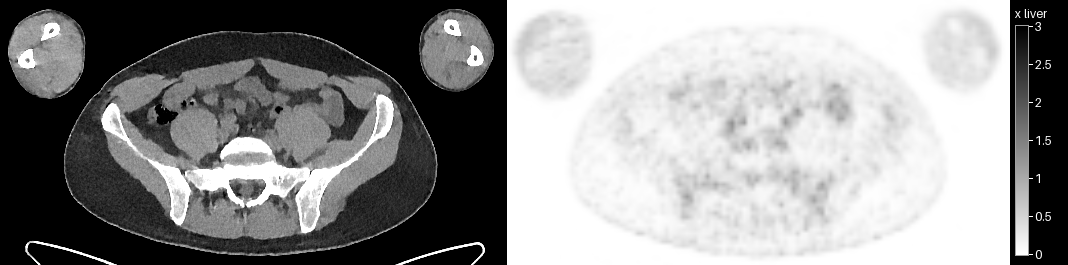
PET/CT with FDG, axial slice; left: CT; right: PET, darker meaning more uptake.
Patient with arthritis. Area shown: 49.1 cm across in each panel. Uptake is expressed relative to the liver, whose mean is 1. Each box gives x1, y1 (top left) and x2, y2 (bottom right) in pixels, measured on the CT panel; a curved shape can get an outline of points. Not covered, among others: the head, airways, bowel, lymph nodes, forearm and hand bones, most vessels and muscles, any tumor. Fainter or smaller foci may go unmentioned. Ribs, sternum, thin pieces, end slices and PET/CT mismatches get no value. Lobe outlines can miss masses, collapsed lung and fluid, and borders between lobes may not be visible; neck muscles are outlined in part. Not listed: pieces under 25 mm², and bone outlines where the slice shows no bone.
Pelvis.
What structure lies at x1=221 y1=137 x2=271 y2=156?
Vertebra.
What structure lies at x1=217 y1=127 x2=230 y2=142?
Right iliac vein.
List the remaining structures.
Left iliacus: outline 369,109 374,110 373,129 359,148 325,165 314,162 314,158 335,141 350,137; mean uptake 0.2 times the liver's
Right iliac artery: x1=220 y1=113 x2=236 y2=126
Left iliac vein: x1=263 y1=130 x2=283 y2=151; mean uptake 0.8 times the liver's
Right psoas: x1=172 y1=109 x2=216 y2=156; mean uptake 0.2 times the liver's
Left iliac artery: x1=276 y1=120 x2=283 y2=127
Right gluteus medius: outline 107,135 113,135 159,173 168,192 165,205 112,156 106,143; mean uptake 0.2 times the liver's
Left ilium: outline 378,94 389,97 392,102 392,125 383,138 373,142 361,156 329,180 318,203 320,214 315,227 302,233 296,194 310,178 313,169 334,168 367,144 375,130; mean uptake 0.6 times the liver's
Sacrum: x1=184 y1=160 x2=309 y2=207; mean uptake 0.5 times the liver's
Right iliacus: outline 127,123 136,127 144,137 182,158 182,162 177,165 167,163 147,154 127,134; mean uptake 0.2 times the liver's
Right ilium: outline 110,102 119,108 126,136 156,162 177,168 185,179 189,196 182,224 175,224 170,216 172,202 163,175 125,141 104,130 101,119; mean uptake 0.5 times the liver's
Left deep back muscles: x1=251 y1=201 x2=294 y2=236; mean uptake 0.3 times the liver's
Left gluteus medius: outline 395,120 399,121 399,142 390,165 355,189 340,205 326,208 324,195 338,175 376,146 388,134; mean uptake 0.2 times the liver's
Right deep back muscles: x1=191 y1=198 x2=240 y2=236; mean uptake 0.3 times the liver's
Left psoas: x1=278 y1=112 x2=328 y2=156; mean uptake 0.2 times the liver's
Left gluteus maximus: x1=324 y1=210 x2=339 y2=220